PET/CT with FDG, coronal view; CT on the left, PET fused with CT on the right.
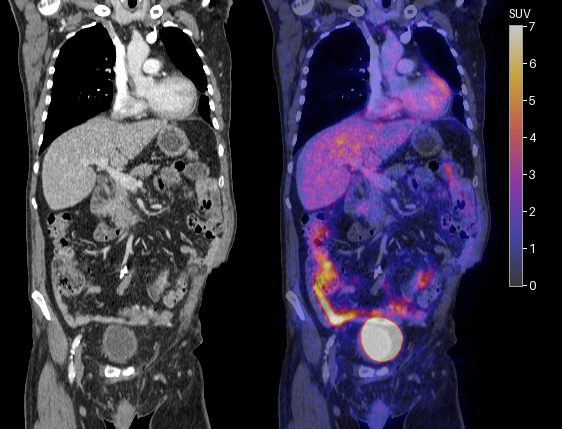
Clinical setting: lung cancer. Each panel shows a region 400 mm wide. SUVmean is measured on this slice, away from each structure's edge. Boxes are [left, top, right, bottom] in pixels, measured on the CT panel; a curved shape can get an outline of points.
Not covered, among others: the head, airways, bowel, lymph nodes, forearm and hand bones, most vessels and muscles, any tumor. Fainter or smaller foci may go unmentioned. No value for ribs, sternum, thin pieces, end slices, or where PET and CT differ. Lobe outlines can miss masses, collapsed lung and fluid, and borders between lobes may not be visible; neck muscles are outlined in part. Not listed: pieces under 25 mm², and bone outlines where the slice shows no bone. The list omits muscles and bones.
The plane lies in the middle of the trunk.
[{"structure": "urinary bladder", "location": "[102, 324, 136, 362]", "uptake": "peak above SUV 7, the top of the scale"}, {"structure": "liver", "location": "[41, 118, 167, 209]", "uptake": "SUVmean 2.5"}, {"structure": "right lower lobe", "location": "outline 81,111 98,113 82,123 60,132 39,153 46,124 64,114", "uptake": "SUVmean 0.3"}, {"structure": "right middle lobe", "location": "[46, 82, 111, 123]", "uptake": "SUVmean 0.4"}, {"structure": "left upper lobe", "location": "[159, 28, 206, 91] and [198, 96, 209, 121]", "uptake": "SUVmean 0.4"}, {"structure": "right upper lobe", "location": "[52, 24, 114, 91]", "uptake": "SUVmean 0.4"}, {"structure": "pancreas", "location": "[105, 184, 132, 226] and [129, 163, 158, 177]", "uptake": "SUVmean 1.5"}, {"structure": "stomach", "location": "[156, 124, 188, 156]", "uptake": "SUVmean 0.7"}, {"structure": "left thyroid lobe", "location": "[131, 0, 147, 20]"}, {"structure": "right thyroid lobe", "location": "[112, 0, 130, 21]", "uptake": "SUVmean 1.3"}, {"structure": "myocardium", "location": "outline 170,73 185,75 193,82 197,90 197,104 192,113 183,119 155,117 149,113 147,108 148,103 154,111 173,114 174,112 184,111 189,106 191,92 184,81 171,80 167,83 156,83 157,79", "uptake": "SUVmean 2.1"}, {"structure": "right atrium", "location": "[113, 88, 143, 117]", "uptake": "SUVmean 2.1"}, {"structure": "left ventricle", "location": "[145, 81, 190, 113]", "uptake": "SUVmean 2.5"}, {"structure": "aorta", "location": "[127, 41, 153, 95]", "uptake": "SUVmean 1.7"}, {"structure": "right femoral artery", "location": "[68, 363, 73, 381]"}, {"structure": "right external iliac or femoral artery", "location": "[72, 333, 81, 351]"}, {"structure": "right external iliac or femoral vein", "location": "[74, 345, 83, 377]", "uptake": "SUVmean 1.0"}, {"structure": "inferior vena cava", "location": "[111, 114, 124, 119]"}, {"structure": "portal and splenic vein", "location": "outline 88,159 106,159 111,169 118,170 137,182 141,182 141,184 134,190 124,188 115,183 104,169 95,164 88,164 87,166 83,164 82,161 87,161", "uptake": "SUVmean 2.1"}, {"structure": "pulmonary artery", "location": "[141, 58, 159, 72]", "uptake": "SUVmean 1.8"}]
Increased uptake in or close to the urinary bladder lies at [106, 311, 148, 361]; peak above SUV 7, the top of the scale.
Further areas of uptake in the abdomen or pelvis: [59, 255, 103, 325], [138, 303, 149, 310] and [166, 281, 170, 286]; highest among them: peak above SUV 7, the top of the scale.